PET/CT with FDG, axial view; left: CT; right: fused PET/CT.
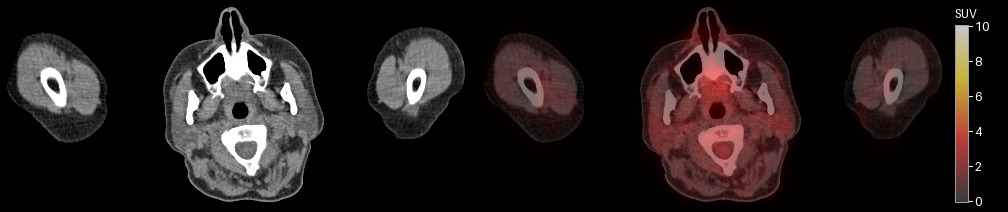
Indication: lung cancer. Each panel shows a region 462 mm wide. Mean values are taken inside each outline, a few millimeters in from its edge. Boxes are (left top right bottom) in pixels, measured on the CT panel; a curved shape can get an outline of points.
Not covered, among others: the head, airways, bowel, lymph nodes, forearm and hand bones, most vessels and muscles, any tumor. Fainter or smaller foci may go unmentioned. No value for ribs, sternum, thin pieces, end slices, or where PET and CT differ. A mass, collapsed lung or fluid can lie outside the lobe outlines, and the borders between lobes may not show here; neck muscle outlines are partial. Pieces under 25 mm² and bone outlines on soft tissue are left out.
Level of the upper cervical spine.
[{"structure": "left humerus", "location": "(407 67 425 103)", "uptake": "SUVmean 0.8"}, {"structure": "right humerus", "location": "(40 67 66 106)", "uptake": "SUVmean 0.7"}, {"structure": "cervical vertebrae (parts of two levels)", "location": "(224 125 265 175) and (222 134 225 141)", "uptake": "SUVmean 2.7"}]
There is a focus of increased uptake at the level of the upper neck, over 4 cm in front of the spine, near the midline (peak SUV 3.7 in this picture), at (224 71 250 95).